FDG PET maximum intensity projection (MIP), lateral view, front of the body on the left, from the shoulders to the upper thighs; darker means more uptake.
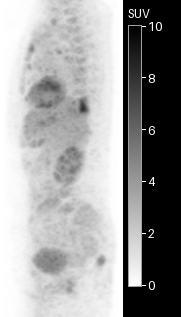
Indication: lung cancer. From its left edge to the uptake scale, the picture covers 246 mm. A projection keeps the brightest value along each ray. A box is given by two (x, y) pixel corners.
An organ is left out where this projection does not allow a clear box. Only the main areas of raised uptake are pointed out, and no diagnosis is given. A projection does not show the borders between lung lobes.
[{"structure": "heart", "location": "(22, 58)-(76, 110)", "uptake": "peak SUV 7.0 in this picture"}, {"structure": "liver", "location": "(18, 90)-(91, 157)", "uptake": "projected value about SUV 3.1"}, {"structure": "urinary bladder", "location": "(32, 249)-(66, 275)", "uptake": "peak SUV 5.3 in this picture"}, {"structure": "kidney region", "location": "(49, 136)-(86, 187)", "uptake": "peak SUV 5.8 in this picture"}]
There is a focus of increased uptake at the level of the abdomen (peak SUV 8.2 in this picture), at (67, 97)-(88, 114).